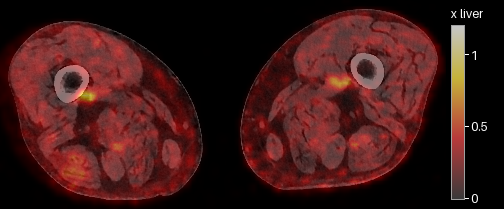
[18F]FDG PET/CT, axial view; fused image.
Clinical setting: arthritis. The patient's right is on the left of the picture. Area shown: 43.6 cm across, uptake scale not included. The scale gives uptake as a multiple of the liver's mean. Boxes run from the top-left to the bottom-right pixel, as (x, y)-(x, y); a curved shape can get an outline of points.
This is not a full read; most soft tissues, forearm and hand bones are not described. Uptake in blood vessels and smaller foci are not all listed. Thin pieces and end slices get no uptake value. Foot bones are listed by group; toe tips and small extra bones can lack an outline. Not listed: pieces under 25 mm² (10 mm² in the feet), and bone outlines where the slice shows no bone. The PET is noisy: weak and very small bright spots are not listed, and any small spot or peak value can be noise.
Thighs.
| Structure | Location | Uptake |
|---|---|---|
| left femur | (351, 51)-(384, 89) | mean uptake 0.1 times the liver's |
| right femur | (53, 64)-(89, 101) | mean uptake 0.1 times the liver's |